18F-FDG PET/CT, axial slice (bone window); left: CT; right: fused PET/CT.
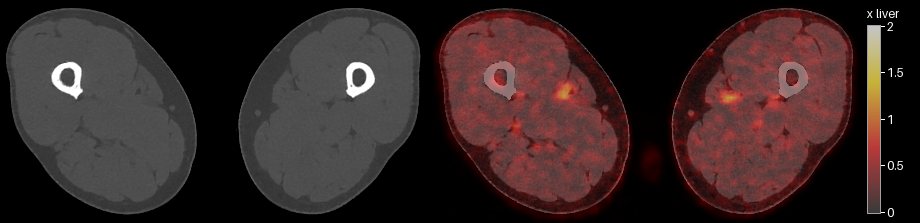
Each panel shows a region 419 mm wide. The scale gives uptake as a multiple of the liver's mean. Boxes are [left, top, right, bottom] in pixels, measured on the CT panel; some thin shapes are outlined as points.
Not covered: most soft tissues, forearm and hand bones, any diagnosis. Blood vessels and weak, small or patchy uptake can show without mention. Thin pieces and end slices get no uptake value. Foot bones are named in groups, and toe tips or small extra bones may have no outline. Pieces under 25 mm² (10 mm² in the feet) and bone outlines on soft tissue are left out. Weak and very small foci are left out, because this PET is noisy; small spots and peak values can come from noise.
Thigh level.
On this slice:
- Left femur: [346, 61, 375, 97]; mean uptake 0.2 times the liver's
- Right femur: [51, 61, 82, 98]; mean uptake 0.3 times the liver's